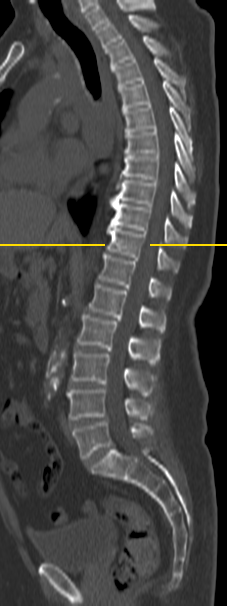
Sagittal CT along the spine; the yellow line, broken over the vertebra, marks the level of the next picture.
The line crosses the T11 vertebral body.
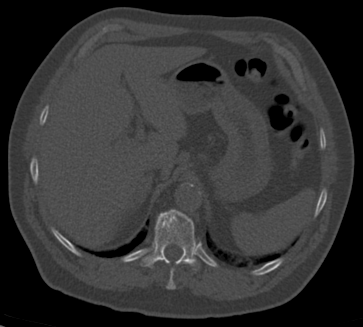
CT, axial slice, bone window.
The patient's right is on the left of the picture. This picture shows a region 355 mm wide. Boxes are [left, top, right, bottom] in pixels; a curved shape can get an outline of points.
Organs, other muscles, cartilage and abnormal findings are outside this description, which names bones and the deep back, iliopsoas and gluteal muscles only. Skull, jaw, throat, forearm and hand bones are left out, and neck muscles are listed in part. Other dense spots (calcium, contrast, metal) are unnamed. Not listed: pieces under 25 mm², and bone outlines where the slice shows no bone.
[{"structure": "part of T10", "location": "[166, 267, 174, 289]"}, {"structure": "T11 vertebra", "location": "[141, 210, 196, 266]"}, {"structure": "left 8th rib", "location": "[320, 129, 325, 149]"}, {"structure": "left 9th rib", "location": "[314, 190, 325, 217]"}, {"structure": "left 10th rib", "location": "[251, 260, 281, 274]"}, {"structure": "left 11th rib", "location": "[195, 243, 217, 266]"}, {"structure": "right 8th rib", "location": "[40, 106, 47, 125]"}, {"structure": "right 9th rib", "location": "[31, 158, 37, 185]"}, {"structure": "right 10th rib", "location": "[52, 230, 80, 255]"}, {"structure": "right 11th rib", "location": "[123, 250, 148, 261]"}, {"structure": "left deep back muscles", "location": "[177, 269, 245, 295]"}, {"structure": "right deep back muscles", "location": "[92, 264, 165, 286]"}]